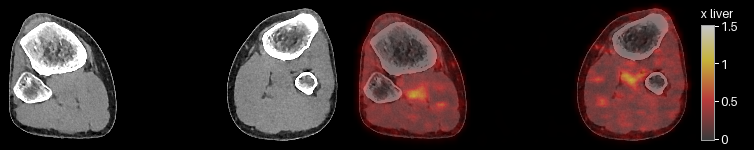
18F-FDG PET/CT, axial slice; CT on the left, PET fused with CT on the right.
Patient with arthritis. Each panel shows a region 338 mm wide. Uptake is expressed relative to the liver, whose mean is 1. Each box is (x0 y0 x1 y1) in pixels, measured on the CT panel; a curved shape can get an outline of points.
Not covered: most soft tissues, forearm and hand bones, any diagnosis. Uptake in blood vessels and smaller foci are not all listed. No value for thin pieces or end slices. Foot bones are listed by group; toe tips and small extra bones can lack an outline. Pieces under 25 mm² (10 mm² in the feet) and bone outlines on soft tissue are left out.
The slice passes through the lower legs.
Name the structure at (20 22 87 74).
Right tibia, about 0.1 x liver.
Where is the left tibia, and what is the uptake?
At (263 12 317 59); about 0.1 x liver.
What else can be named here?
Right fibula: (14 74 50 102); about 0.1 x liver
Left fibula: (295 72 317 93); about 0.1 x liver